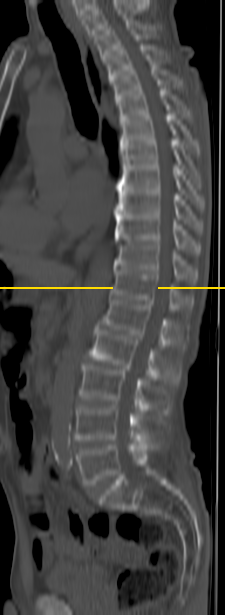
Sagittal CT along the spine; the yellow line, broken over the vertebra, marks the level of the next picture.
The line runs through the body of T12.
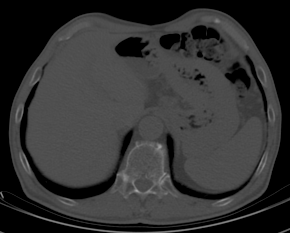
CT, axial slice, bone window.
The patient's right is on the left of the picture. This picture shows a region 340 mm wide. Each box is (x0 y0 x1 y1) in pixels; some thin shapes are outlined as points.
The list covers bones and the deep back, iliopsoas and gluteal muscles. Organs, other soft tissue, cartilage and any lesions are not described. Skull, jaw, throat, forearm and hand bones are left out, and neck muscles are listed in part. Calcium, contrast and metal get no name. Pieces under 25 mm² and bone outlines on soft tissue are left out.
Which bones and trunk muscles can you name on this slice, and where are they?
| Structure | Location |
|---|---|
| T12 vertebra | (121 144 166 197) |
| left 8th rib | (256 67 266 85) |
| left 9th rib | (268 106 274 122) |
| left 10th rib | (256 152 267 174) |
| left 11th rib | (213 197 232 205) |
| left 12th rib | (161 175 180 197) |
| right 8th rib | (30 68 40 84) |
| right 9th rib | (16 104 22 122) |
| right 10th rib | (19 152 30 173) |
| right 11th rib | (58 197 75 205) |
| right 12th rib | (110 172 122 190) |
| left deep back muscles | (147 198 202 217) |
| right deep back muscles | (88 195 138 214) |